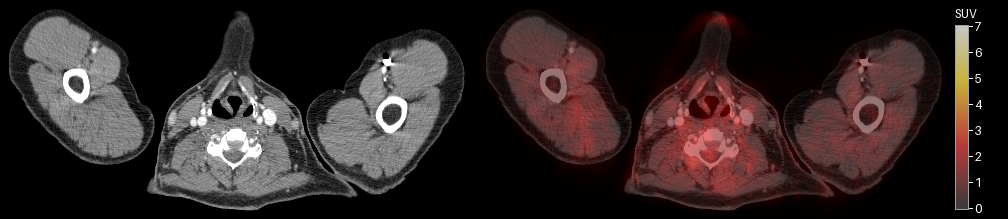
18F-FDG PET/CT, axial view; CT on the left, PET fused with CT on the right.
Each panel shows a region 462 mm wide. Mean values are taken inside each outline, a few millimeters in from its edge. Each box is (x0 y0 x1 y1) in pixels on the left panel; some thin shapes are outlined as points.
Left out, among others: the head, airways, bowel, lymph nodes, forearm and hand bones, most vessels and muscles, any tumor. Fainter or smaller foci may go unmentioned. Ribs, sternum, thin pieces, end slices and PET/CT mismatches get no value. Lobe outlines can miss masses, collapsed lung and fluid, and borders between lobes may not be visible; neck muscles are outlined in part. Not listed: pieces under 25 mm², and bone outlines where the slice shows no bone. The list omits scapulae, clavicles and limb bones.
Middle of the neck.
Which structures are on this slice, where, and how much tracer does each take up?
Cervical vertebrae (parts of two levels): (227 129 246 140) and outline 223,137 226,148 221,147 221,154 230,163 238,163 243,155 246,155 256,144 261,146 261,153 258,156 247,156 238,165 231,166 218,154 208,153 207,150 210,141 219,146 and (243 141 247 150).